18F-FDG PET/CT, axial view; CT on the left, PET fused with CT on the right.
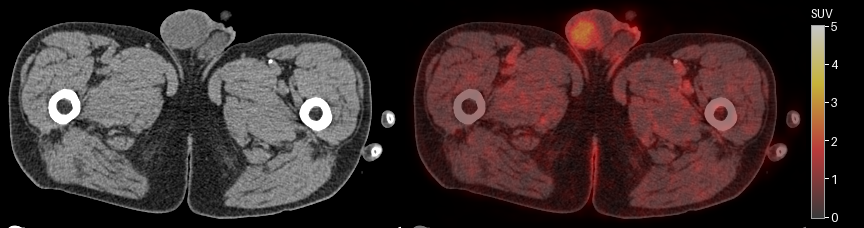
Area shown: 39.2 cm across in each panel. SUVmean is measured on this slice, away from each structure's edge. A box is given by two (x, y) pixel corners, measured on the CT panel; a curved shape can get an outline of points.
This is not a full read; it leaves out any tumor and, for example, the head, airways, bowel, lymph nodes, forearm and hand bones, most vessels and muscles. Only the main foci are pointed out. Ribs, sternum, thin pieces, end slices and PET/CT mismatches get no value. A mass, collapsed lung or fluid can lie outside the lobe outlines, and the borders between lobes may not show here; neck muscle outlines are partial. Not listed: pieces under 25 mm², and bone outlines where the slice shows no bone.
Level of the upper thighs, below the pelvic bones.
Anatomy and uptake:
Left gluteus maximus: (238, 144)-(328, 201); SUVmean 0.7
Right gluteus maximus: (46, 133)-(142, 193); SUVmean 0.6
Left femur: (300, 97)-(331, 130); SUVmean 0.8
Right femur: (48, 89)-(79, 124); SUVmean 0.6